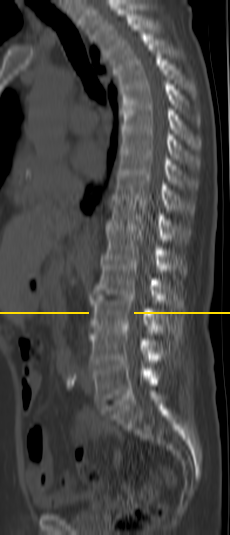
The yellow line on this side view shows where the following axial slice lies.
The line runs through the body of L3.
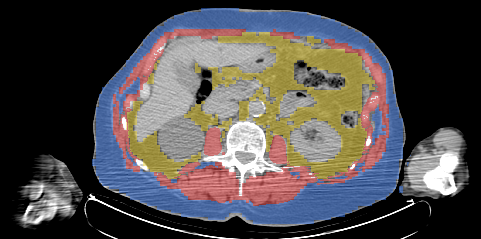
Transverse CT slice, soft-tissue window, with three tissues tinted.
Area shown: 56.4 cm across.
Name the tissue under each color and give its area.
Red: skeletal muscle, 129 cm²
Blue: subcutaneous fat, 226 cm²
Yellow: visceral fat, 158 cm²